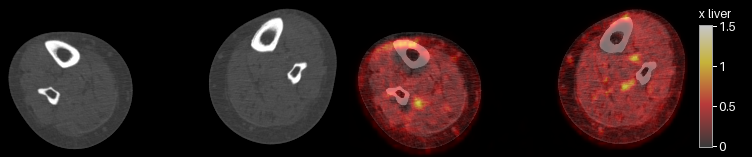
PET/CT with FDG, transverse slice (bone window); CT on the left, PET fused with CT on the right.
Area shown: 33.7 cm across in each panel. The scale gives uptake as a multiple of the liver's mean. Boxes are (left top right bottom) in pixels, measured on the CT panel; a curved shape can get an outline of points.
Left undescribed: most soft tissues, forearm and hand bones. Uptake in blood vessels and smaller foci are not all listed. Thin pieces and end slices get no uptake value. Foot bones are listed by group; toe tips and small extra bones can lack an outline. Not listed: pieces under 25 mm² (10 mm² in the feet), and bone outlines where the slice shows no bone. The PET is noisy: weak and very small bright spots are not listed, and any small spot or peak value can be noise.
The slice passes through the lower legs.
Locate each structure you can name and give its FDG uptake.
Left fibula, (287 61 306 84), mean uptake 0.2 times the liver's. The right fibula is at (37 86 59 105), mean uptake 0.4 times the liver's. Left tibia, (250 17 283 53), mean uptake 0.1 times the liver's. The right tibia is at (44 39 80 68), mean uptake 0.3 times the liver's.